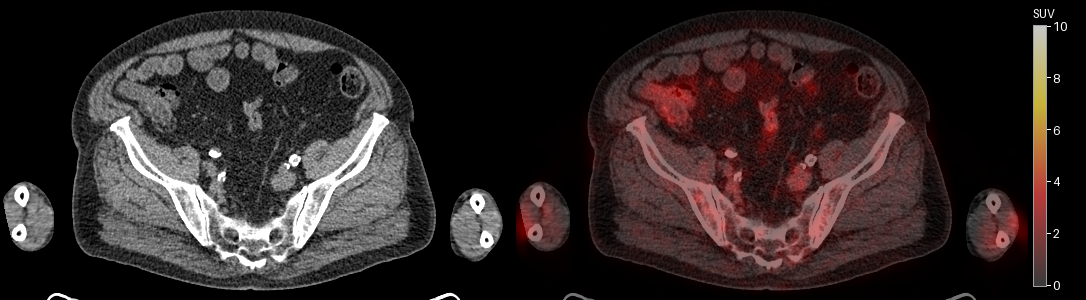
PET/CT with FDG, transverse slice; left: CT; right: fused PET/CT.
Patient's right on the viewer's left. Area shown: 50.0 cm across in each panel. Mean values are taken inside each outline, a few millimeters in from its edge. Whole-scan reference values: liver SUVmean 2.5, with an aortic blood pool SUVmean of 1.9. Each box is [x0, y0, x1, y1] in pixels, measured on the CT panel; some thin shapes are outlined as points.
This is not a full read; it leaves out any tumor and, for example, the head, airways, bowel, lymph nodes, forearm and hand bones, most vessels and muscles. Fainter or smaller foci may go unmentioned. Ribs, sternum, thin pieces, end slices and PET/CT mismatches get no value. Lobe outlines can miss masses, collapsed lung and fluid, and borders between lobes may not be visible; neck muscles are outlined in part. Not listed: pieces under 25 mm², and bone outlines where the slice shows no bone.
Pelvic level.
Structures:
- Left iliac artery: [289, 154, 299, 165]
- Right iliac artery: [209, 151, 217, 156]
- Left iliac vein: [277, 169, 297, 187]; SUVmean 2.0, below the liver
- Right iliac vein: [204, 162, 216, 176]
- Right deep back muscles: [226, 259, 243, 268]
- Left gluteus maximus: outline 395,216 404,216 407,220 407,228 399,238 329,259 302,272 294,270 298,257 309,249 343,232 374,228; SUVmean 0.7
- Right gluteus maximus: [100, 211, 213, 273]; SUVmean 0.7
- Left gluteus medius: [324, 142, 404, 228]; SUVmean 0.7
- Right gluteus medius: [95, 151, 179, 227]; SUVmean 0.7
- Left gluteus minimus: outline 386,128 390,129 391,142 376,173 356,187 338,190 341,183 368,164 375,140; SUVmean 1.0
- Right gluteus minimus: outline 112,139 119,140 126,158 141,174 162,186 165,198 124,175 112,153 109,144; SUVmean 0.9
- Left iliopsoas: [303, 119, 371, 178]; SUVmean 0.9
- Right iliopsoas: [135, 131, 197, 181]; SUVmean 1.1
- Left ilium: outline 374,114 384,116 388,122 374,140 367,164 333,189 310,236 298,247 297,222 306,201 304,191 349,158 371,131; SUVmean 1.5
- Right ilium: outline 123,117 128,117 128,127 147,159 169,176 194,186 197,204 205,220 202,242 195,238 181,218 169,191 132,164 123,139 111,128 112,123; SUVmean 1.7
- Sacrum: [197, 191, 305, 268]; SUVmean 1.3